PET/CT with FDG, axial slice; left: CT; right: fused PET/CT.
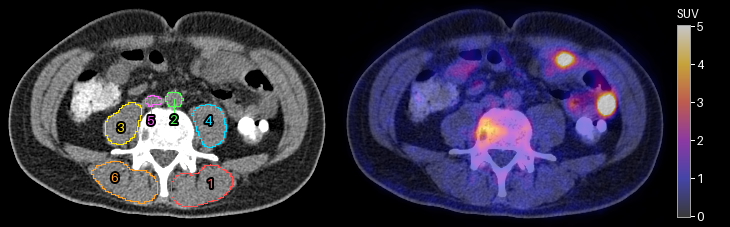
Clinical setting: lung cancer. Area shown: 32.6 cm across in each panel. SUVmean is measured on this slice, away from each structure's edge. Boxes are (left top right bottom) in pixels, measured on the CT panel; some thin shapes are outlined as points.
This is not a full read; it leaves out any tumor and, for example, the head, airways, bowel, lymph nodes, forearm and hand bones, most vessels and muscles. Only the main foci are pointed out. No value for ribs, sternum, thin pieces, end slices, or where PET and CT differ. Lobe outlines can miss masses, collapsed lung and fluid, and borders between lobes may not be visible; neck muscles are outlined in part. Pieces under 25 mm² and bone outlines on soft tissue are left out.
Abdominal level.
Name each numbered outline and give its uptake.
1: left deep back muscles, SUVmean 0.8
2: aorta, SUVmean 1.2
3: right psoas, SUVmean 0.8
4: left psoas, SUVmean 0.8
5: inferior vena cava
6: right deep back muscles, SUVmean 0.7
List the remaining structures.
Vertebra: outline 155,108 184,113 192,125 192,149 217,156 217,160 196,157 194,171 179,160 167,175 166,195 161,195 161,179 149,160 142,161 135,169 132,155 111,152 134,148 139,141 142,119; SUVmean 2.5
There is also increased uptake at (259 94 277 114) and (219 52 234 66) (brightest of these: peak above SUV 5, the top of the scale), outside the named organs.